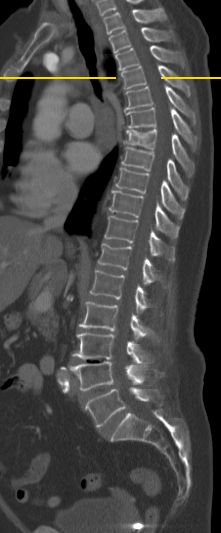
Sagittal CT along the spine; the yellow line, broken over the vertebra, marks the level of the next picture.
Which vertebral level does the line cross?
Level: T4.
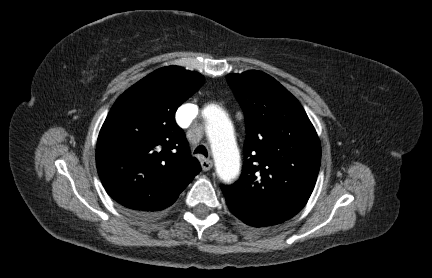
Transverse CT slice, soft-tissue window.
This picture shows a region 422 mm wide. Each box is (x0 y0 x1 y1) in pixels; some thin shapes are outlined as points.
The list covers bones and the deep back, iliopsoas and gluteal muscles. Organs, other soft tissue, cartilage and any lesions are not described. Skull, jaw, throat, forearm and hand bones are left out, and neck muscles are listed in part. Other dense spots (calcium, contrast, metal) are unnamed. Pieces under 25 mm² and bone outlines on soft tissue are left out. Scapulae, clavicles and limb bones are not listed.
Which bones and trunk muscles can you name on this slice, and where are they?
| Structure | Location |
|---|---|
| T4 | (187 179 218 206) and (184 214 218 236) |
| left rib 3 | (305 107 321 135) |
| left rib 4 | (301 173 323 218) |
| right rib 3 | (93 111 106 144) |
| right rib 4 | (94 179 118 215) |
| sternum | (201 59 228 75) |
| left paraspinal muscles | (205 227 235 246) |
| right paraspinal muscles | (161 222 193 243) |